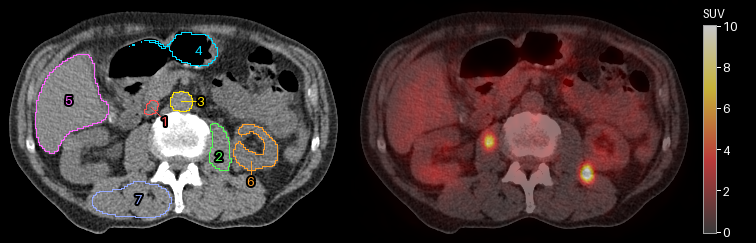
[18F]FDG PET/CT, axial slice; CT on the left, PET fused with CT on the right.
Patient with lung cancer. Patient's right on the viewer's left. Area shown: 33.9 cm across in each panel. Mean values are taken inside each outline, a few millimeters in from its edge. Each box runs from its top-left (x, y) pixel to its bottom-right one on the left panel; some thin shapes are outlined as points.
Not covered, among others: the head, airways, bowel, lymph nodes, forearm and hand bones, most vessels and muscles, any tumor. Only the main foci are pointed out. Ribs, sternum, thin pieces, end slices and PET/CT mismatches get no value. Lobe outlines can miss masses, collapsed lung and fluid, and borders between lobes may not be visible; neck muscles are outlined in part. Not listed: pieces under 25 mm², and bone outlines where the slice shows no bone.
The slice passes through the abdomen.
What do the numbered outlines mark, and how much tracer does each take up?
1: inferior vena cava
2: left psoas, SUVmean 0.7
3: aorta, SUVmean 1.4
4: stomach, SUVmean 0.8
5: liver, SUVmean 1.8
6: left kidney, SUVmean 2.0
7: right deep back muscles, SUVmean 0.5
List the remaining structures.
Right kidney: (59, 127) to (108, 183); SUVmean 2.0
Pancreas: (146, 71) to (175, 97); SUVmean 2.0
Left deep back muscles: (186, 180) to (258, 217); SUVmean 0.6
Right psoas: (124, 126) to (148, 170); SUVmean 0.9 outside the focus
Vertebrae (parts of two levels): (153, 112) to (209, 156) and (150, 161) to (168, 182) and (189, 163) to (201, 185) and outline (167, 171) (174, 175) (176, 181) (186, 171) (191, 175) (192, 182) (184, 183) (180, 191) (183, 204) (180, 211) (176, 211) (175, 208) (175, 192) (172, 186) (162, 182)
Right rib: (27, 141) to (34, 150)
Left rib: (312, 137) to (318, 150)
On PET there is increased uptake at (229, 163) to (243, 182), in or next to the left kidney (peak above SUV 10, the top of the scale).
Focal uptake in the right psoas, at (133, 133) to (143, 149): peak SUV 8.9 in this picture.